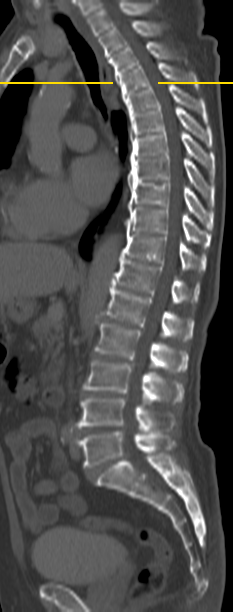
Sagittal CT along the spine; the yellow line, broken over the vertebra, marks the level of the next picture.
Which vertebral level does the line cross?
The slice is at T4.
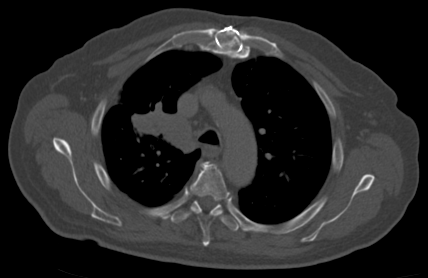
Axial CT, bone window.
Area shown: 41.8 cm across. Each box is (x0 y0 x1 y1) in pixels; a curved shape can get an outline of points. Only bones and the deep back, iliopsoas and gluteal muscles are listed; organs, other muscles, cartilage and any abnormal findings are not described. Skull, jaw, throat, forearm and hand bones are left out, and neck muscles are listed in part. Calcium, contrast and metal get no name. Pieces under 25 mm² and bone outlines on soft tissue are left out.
Structures:
- T4 vertebra: (190 162 228 200) and (200 221 211 244)
- Part of T5: (221 215 237 230) and (170 210 189 221) and (210 204 222 215) and (190 201 200 212)
- Left 2nd rib: (266 41 282 57)
- Left 3rd rib: (313 82 336 117)
- Left 4th rib: (332 139 342 170)
- Left 5th rib: outline 228,197 231,205 246,218 257,224 271,225 275,230 321,199 325,198 325,201 302,226 275,234 243,229 227,207
- Right 2nd rib: (146 37 172 61)
- Right 3rd rib: (92 101 105 135)
- Right 4th rib: (95 164 109 189)
- Right 5th rib: (149 189 189 218)
- Sternum: (202 27 253 58)
- Left scapula: outline 365,174 374,177 370,187 358,192 347,208 334,220 323,225 312,240 301,240 346,207 354,188
- Right scapula: outline 54,138 63,139 70,146 81,189 98,207 117,216 121,224 91,215 92,205 78,188 69,160 54,147
- Left deep back muscles: (210 222 240 243)
- Right deep back muscles: (166 218 199 240)